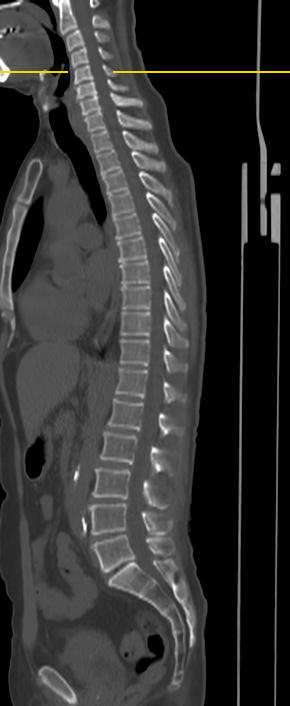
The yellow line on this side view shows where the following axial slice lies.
Level: C5.
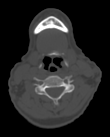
Transverse CT slice, bone window.
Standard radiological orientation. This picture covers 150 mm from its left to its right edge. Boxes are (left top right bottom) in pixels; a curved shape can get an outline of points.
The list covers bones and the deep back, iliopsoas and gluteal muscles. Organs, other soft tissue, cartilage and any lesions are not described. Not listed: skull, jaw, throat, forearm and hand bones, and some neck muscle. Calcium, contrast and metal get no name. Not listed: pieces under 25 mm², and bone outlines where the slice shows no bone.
C5 vertebra: (33 75 73 104).